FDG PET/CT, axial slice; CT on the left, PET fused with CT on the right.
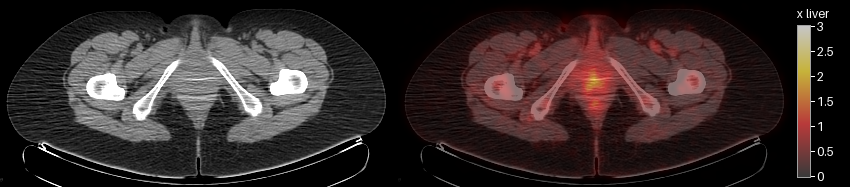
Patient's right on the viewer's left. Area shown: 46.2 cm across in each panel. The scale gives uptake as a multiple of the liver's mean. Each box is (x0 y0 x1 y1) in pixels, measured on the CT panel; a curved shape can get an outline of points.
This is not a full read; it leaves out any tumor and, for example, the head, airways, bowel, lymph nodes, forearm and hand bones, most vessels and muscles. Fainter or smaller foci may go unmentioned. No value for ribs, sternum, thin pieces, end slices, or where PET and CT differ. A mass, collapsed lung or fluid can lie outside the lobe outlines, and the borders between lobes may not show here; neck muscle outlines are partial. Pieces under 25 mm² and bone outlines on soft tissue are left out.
Pelvic level.
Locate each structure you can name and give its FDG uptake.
Anatomy and uptake:
- Left gluteus maximus: (229 102 316 142); about 0.3 x liver
- Right gluteus maximus: (74 103 167 140); about 0.3 x liver
- Left iliopsoas muscle: (273 60 280 68)
- Right iliopsoas muscle: (113 62 120 73)
- Left ischiopubic ramus and ischium: outline 208,55 220,62 243,89 259,100 261,110 257,115 253,116 246,111 233,88 205,59; about 0.5 x liver
- Right ischiopubic ramus and ischium: outline 177,60 180,62 157,91 148,113 143,119 136,118 133,113 134,105 156,85 166,68; about 0.5 x liver
- Left femur: (271 69 307 94); about 0.5 x liver
- Right femur: (86 73 123 99); about 0.5 x liver